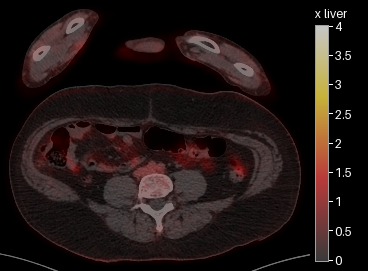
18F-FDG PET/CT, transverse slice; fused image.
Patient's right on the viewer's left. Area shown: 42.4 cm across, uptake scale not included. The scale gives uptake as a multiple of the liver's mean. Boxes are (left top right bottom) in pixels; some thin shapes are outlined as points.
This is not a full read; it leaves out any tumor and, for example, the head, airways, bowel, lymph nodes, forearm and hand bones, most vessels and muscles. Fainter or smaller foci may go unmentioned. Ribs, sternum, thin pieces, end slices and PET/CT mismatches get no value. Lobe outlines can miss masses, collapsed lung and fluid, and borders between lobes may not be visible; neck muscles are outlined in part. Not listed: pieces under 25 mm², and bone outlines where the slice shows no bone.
Abdomen.
Left common iliac artery: (157 163 164 170). The right common iliac artery is at (148 161 155 166). Left deep back muscles (164 207 208 237): mean uptake 0.1 times the liver's. The right deep back muscles are at (107 214 155 240), mean uptake 0.1 times the liver's. Left psoas, (174 171 204 197), mean uptake 0.1 times the liver's. Right psoas (105 176 135 204): mean uptake 0.1 times the liver's. Vertebra (138 174 172 197) and outline 137,204 146,205 156,211 168,204 171,204 172,208 160,218 161,228 157,229 155,218 139,206 131,208: mean uptake 0.4 times the liver's.